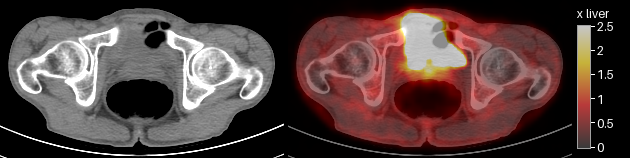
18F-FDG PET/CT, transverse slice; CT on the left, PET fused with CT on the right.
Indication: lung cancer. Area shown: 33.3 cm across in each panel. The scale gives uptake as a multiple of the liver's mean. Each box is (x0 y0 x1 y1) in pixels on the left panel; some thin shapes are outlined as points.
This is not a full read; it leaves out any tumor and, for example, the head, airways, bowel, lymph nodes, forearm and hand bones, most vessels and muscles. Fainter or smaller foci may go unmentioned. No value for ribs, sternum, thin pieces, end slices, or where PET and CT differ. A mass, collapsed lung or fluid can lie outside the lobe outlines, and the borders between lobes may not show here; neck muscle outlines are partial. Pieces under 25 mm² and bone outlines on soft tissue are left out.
The slice passes through the pelvis.
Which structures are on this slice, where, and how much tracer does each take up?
| Structure | Location | Uptake |
|---|---|---|
| bladder | (116 41 170 67) | peak above the display maximum of 2.5 x liver |
| left femoral artery | (200 24 208 33) | - |
| right femoral artery | (75 21 84 26) | - |
| left femoral vein | (190 27 199 35) | - |
| right femoral vein | (84 22 95 29) | - |
| left gluteus maximus | (151 100 246 140) | about 0.3 x liver |
| right gluteus maximus | (34 95 125 140) | about 0.4 x liver |
| left iliopsoas muscle | (203 28 233 43) | about 0.3 x liver |
| right iliopsoas muscle | (48 20 77 34) | about 0.4 x liver |
| left acetabulum, superior pubic ramus and ischium | outline 167,31 203,45 190,58 188,68 199,79 213,86 213,91 191,109 183,105 183,55 168,43 | about 0.6 x liver |
| right acetabulum, superior pubic ramus and ischium | outline 115,27 118,28 116,40 111,45 103,46 97,55 93,100 83,106 77,102 73,89 65,81 90,68 90,55 79,38 | about 0.7 x liver |
| left femur | (192 46 262 98) | about 0.2 x liver |
| right femur | (17 40 87 93) | about 0.3 x liver |
Increased uptake in or close to the bladder lies at (113 13 177 72); peak above the display maximum of 2.5 x liver.